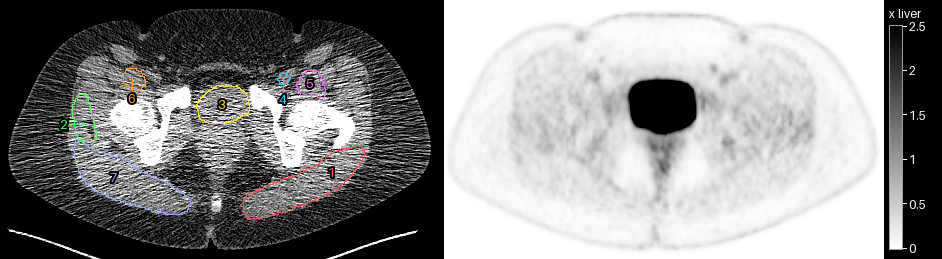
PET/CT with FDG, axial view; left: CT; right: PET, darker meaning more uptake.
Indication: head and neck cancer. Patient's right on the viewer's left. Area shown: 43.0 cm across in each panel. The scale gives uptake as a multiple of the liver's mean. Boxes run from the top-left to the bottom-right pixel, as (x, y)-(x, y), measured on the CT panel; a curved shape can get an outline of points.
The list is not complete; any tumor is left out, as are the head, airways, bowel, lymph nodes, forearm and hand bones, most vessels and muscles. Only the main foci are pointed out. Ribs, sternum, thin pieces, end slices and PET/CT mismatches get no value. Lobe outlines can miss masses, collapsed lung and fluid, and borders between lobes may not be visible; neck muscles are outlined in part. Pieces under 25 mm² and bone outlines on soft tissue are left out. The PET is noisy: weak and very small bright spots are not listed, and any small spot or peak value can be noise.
Pelvic level.
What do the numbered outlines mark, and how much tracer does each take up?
1: left gluteus maximus, mean uptake 0.3 times the liver's
2: right gluteus medius, mean uptake 0.4 times the liver's
3: urinary bladder, peak above 2.5 times the liver's mean, the top of the scale
4: left femoral vein
5: left iliopsoas, mean uptake 0.3 times the liver's
6: right iliopsoas, mean uptake 0.3 times the liver's
7: right gluteus maximus, mean uptake 0.3 times the liver's
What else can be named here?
Left femoral artery: (288, 68)-(295, 77)
Right femoral artery: (145, 70)-(151, 77)
Right femoral vein: (151, 73)-(161, 83)
Right gluteus minimus: (94, 118)-(101, 127)
Left acetabulum, superior pubic ramus and ischium: outline (252, 85) (282, 104) (277, 121) (280, 128) (294, 128) (302, 134) (304, 145) (297, 166) (284, 165) (273, 130) (272, 113) (265, 106) (253, 107) (248, 100); mean uptake 0.6 times the liver's
Right acetabulum, superior pubic ramus and ischium: outline (182, 87) (188, 87) (190, 103) (170, 114) (170, 126) (162, 142) (159, 161) (152, 166) (145, 164) (134, 139) (160, 127) (163, 118) (158, 100); mean uptake 0.7 times the liver's
Coccyx or lowest sacrum: (212, 196)-(221, 211)
Left femur: (288, 100)-(354, 147); mean uptake 0.5 times the liver's
Right femur: (108, 97)-(154, 137) and (100, 140)-(106, 145); mean uptake 0.5 times the liver's